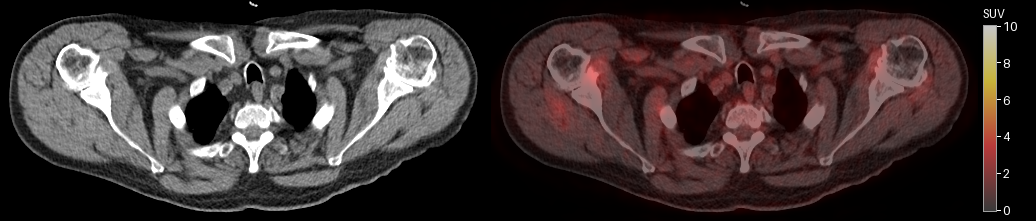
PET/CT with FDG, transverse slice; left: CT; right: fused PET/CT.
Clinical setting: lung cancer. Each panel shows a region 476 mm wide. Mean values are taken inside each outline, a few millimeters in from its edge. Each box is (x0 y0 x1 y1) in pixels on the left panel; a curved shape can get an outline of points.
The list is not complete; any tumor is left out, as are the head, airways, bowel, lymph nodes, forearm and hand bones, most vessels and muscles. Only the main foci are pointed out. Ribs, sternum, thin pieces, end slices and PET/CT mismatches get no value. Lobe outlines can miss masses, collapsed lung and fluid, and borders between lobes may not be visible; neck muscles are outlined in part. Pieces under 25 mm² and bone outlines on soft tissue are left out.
Lower neck and top of the chest.
Structures:
- Left upper lobe: (283 71 314 127); SUVmean about 0.6
- Right upper lobe: (186 87 225 143); SUVmean about 0.5
- Left deep back muscles: (260 147 288 170); SUVmean about 0.9
- Right deep back muscles: (217 148 246 173); SUVmean about 0.9
- Left clavicle: (267 32 318 51); SUVmean about 0.9
- Right clavicle: (191 36 234 62); SUVmean about 0.8
- Left humerus: (386 36 436 86); SUVmean about 0.6
- Right humerus: (56 44 103 91); SUVmean about 0.7
- Left scapula: outline 384,67 410,85 411,91 398,96 335,164 331,159 373,118 377,110 376,86 384,75; SUVmean about 0.9
- Right scapula: outline 103,72 111,96 113,121 159,164 160,170 152,170 148,158 116,135 106,115 81,96 81,91; SUVmean about 1.1
- Vertebrae (parts of two levels): (235 105 268 127) and outline 269,133 273,138 260,148 256,159 257,169 251,172 249,153 232,137 240,139 243,137 247,142 256,142 261,136 and (234 133 243 138) and (220 144 233 155); SUVmean about 1.5
- Right ribs: (191 77 203 96) and (171 108 185 127) and (192 144 219 156)
- Left ribs: (305 71 314 93) and (312 107 333 127) and (274 112 279 120)